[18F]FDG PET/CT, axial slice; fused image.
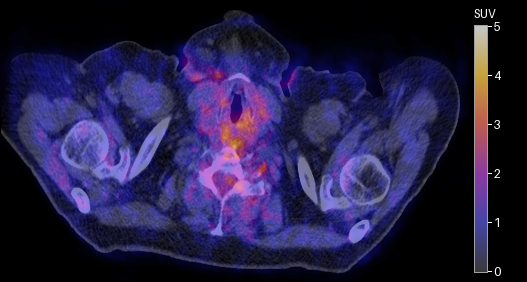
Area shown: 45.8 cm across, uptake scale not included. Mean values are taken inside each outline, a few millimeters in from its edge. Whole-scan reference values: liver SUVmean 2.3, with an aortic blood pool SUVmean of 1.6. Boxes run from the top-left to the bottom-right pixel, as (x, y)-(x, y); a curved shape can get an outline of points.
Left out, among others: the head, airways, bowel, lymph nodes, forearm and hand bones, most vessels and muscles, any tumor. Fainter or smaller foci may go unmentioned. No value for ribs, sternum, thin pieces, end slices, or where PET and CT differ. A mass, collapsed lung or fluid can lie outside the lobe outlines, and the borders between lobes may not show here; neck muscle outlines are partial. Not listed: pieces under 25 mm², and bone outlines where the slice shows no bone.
Level of the thoracic inlet.
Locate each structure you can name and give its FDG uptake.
[{"structure": "left deep back muscles", "location": "(228, 197)-(256, 230)", "uptake": "SUVmean 1.4"}, {"structure": "right deep back muscles", "location": "(184, 187)-(213, 223)", "uptake": "SUVmean 1.0"}, {"structure": "left clavicle", "location": "(298, 154)-(317, 202)", "uptake": "SUVmean 0.5"}, {"structure": "right clavicle", "location": "outline (169, 115) (170, 121) (148, 162) (129, 177) (146, 138)", "uptake": "SUVmean 0.9"}, {"structure": "left humerus", "location": "(340, 155)-(389, 205)", "uptake": "SUVmean 0.7"}, {"structure": "right humerus", "location": "(62, 120)-(108, 171)", "uptake": "SUVmean 0.9"}, {"structure": "left scapula", "location": "(317, 178)-(356, 211) and (349, 220)-(368, 242)", "uptake": "SUVmean 0.9"}, {"structure": "right scapula", "location": "(87, 150)-(130, 182) and (72, 188)-(89, 213)", "uptake": "SUVmean 1.1"}, {"structure": "vertebrae (parts of three levels)", "location": "(201, 147)-(239, 162) and (244, 154)-(251, 159) and outline (215, 160) (221, 167) (234, 167) (239, 163) (241, 170) (248, 173) (257, 171) (260, 175) (238, 178) (234, 173) (214, 170) (210, 178) (217, 190) (215, 195) (210, 187) (200, 181) (200, 173) (189, 169) (192, 163) (210, 168) and (237, 182)-(263, 195) and (221, 185)-(240, 202) and (212, 224)-(222, 235)", "uptake": "SUVmean 2.1"}]